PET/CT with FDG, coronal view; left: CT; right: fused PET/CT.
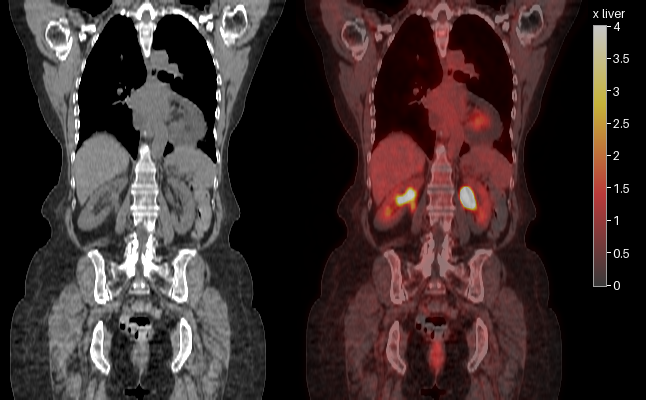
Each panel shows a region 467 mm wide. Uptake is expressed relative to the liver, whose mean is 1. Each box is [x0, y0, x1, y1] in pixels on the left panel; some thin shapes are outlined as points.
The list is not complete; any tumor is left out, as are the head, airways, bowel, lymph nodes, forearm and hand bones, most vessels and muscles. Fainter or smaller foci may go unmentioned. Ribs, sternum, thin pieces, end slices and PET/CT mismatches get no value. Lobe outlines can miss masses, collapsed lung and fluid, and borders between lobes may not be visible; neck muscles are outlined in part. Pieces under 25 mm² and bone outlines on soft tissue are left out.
The plane lies in the middle of the trunk.
Left adrenal gland at [164, 166, 167, 171]. The right adrenal gland is at [124, 169, 127, 171]. Left kidney, [168, 178, 194, 233], mean uptake 0.9 times the liver's. Right kidney [78, 181, 110, 230] and [115, 178, 127, 190]: mean uptake 1.0 times the liver's. The liver is at [75, 134, 128, 205], mean uptake on this slice 1.0 times the whole liver's mean. Left lower lobe [189, 94, 215, 161] and [164, 144, 172, 155]: mean uptake 0.3 times the liver's. Right lower lobe, [78, 62, 145, 155], mean uptake 0.3 times the liver's. The right middle lobe is at [78, 84, 107, 93]. Left upper lobe [154, 16, 215, 99]: mean uptake 0.3 times the liver's. Right upper lobe [81, 16, 142, 86]: mean uptake 0.3 times the liver's. Spleen [165, 147, 214, 186]: mean uptake 0.8 times the liver's. Myocardium at [173, 112, 183, 130]. Left atrium [131, 87, 167, 118]: mean uptake 0.9 times the liver's. Aorta, [151, 125, 167, 158] and [151, 50, 167, 71], mean uptake 0.8 times the liver's. Pulmonary artery: [165, 66, 177, 71]. Left deep back muscles: [154, 0, 161, 5]. Right deep back muscles: [128, 0, 140, 8]. Left gluteus maximus [202, 291, 229, 399]: mean uptake 0.3 times the liver's. The right gluteus maximus is at [49, 284, 83, 399], mean uptake 0.4 times the liver's. Left gluteus medius [187, 259, 208, 305]: mean uptake 0.4 times the liver's. Right gluteus medius, [75, 256, 93, 302], mean uptake 0.4 times the liver's. Left psoas [158, 194, 172, 243]: mean uptake 0.4 times the liver's. Right psoas [116, 194, 129, 233]: mean uptake 0.5 times the liver's. The left ilium is at [172, 250, 196, 302], mean uptake 0.6 times the liver's. The left hip bone is at [171, 319, 191, 371], mean uptake 0.6 times the liver's. Right ilium [88, 250, 108, 302]: mean uptake 0.6 times the liver's. Right hip bone [90, 322, 109, 374]: mean uptake 0.6 times the liver's. Sacrum, [144, 262, 173, 296] and [106, 262, 134, 299] and [130, 281, 148, 293], mean uptake 0.5 times the liver's. Left clavicle at [199, 16, 211, 24]. Right clavicle: [81, 25, 94, 33]. The left humerus is at [222, 6, 246, 40], mean uptake 0.1 times the liver's. Right humerus, [45, 22, 69, 49], mean uptake 0.3 times the liver's. The left scapula is at [220, 28, 234, 46] and [207, 22, 212, 30] and [225, 9, 228, 11]. The right scapula is at [56, 37, 71, 61] and [79, 31, 85, 40]. Vertebrae (parts of 12 levels), [145, 0, 148, 2] and [138, 3, 153, 11] and [151, 6, 163, 18] and [129, 9, 141, 18] and [138, 22, 143, 24] and [149, 22, 153, 24] and [139, 25, 152, 40] and [141, 41, 150, 52] and [143, 147, 147, 149] and [136, 150, 153, 168] and [132, 169, 156, 186] and [131, 191, 158, 208] and [133, 212, 156, 230] and [124, 231, 137, 255] and [147, 234, 156, 246] and [124, 244, 137, 265] and [142, 247, 161, 265], mean uptake 0.8 times the liver's. The right ribs are at [121, 9, 128, 15] and [91, 34, 97, 46] and [81, 62, 85, 71] and [75, 78, 80, 86] and [73, 94, 77, 102] and [75, 106, 78, 115] and [75, 119, 78, 130] and [75, 134, 77, 143] and [71, 153, 74, 161] and [71, 178, 74, 186]. Left ribs: outline 163,9 179,9 180,12 185,12 186,16 191,16 192,19 195,19 197,22 197,27 195,27 195,25 192,24 188,18 184,18 183,15 175,15 174,11 171,11 170,15 167,15 167,12 165,11 163,15 and [207, 41, 212, 52] and [213, 59, 218, 68] and [217, 75, 220, 83] and [217, 91, 220, 102] and [215, 109, 219, 118] and [214, 128, 216, 140] and [217, 150, 219, 161] and [214, 178, 217, 186] and [212, 200, 214, 205].
Increased uptake in or close to the left kidney lies at [163, 187, 180, 208]; peak over 4 x liver, where the scale ends. On PET there is increased uptake at [91, 209, 93, 211] and [99, 187, 120, 208], in or next to the right kidney (brightest of these: peak over 4 x liver, where the scale ends).